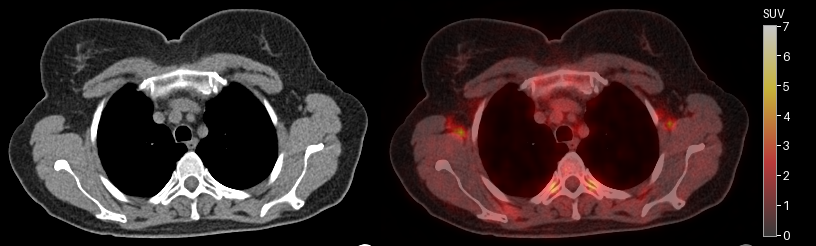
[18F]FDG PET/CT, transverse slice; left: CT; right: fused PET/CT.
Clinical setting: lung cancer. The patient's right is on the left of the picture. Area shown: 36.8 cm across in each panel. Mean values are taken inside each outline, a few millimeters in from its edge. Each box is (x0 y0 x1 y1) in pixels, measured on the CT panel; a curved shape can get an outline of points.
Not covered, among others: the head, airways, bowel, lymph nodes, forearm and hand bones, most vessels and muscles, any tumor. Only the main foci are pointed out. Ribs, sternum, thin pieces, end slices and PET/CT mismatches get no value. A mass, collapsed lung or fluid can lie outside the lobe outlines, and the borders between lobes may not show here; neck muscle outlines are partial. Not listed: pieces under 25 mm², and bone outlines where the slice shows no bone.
The slice passes through the chest.
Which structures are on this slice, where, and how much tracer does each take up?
Outlined structures:
Upper lobe of the left lung: (196 83 276 188); mean SUV 0.5
Upper lobe of the right lung: (97 85 186 195); mean SUV 0.6
Left paraspinal muscles: (197 196 226 213); mean SUV 1.1
Right paraspinal muscles: (162 197 189 216); mean SUV 1.3
Left scapula: outline 315,144 322,144 322,148 308,156 305,171 295,189 295,195 302,204 296,208 287,201 281,201 261,214 265,204 280,195 284,196 295,184 304,168 306,150
Right scapula: outline 57,160 67,162 86,193 107,210 124,215 125,220 98,217 99,206 80,189 72,174 54,167
Sternum: (151 68 211 93)
Vertebrae (parts of two levels): outline 188,153 196,154 201,160 204,181 221,196 216,198 207,192 195,196 179,193 164,204 162,199 179,182 177,163 and (191 202 198 219)
Right ribs: (91 100 103 141) and (151 173 176 202) and (102 177 127 201)
Left ribs: (264 100 276 124) and (270 154 283 181) and outline 206,170 215,181 224,187 235,189 240,193 246,194 246,196 237,198 236,196 223,195 206,179